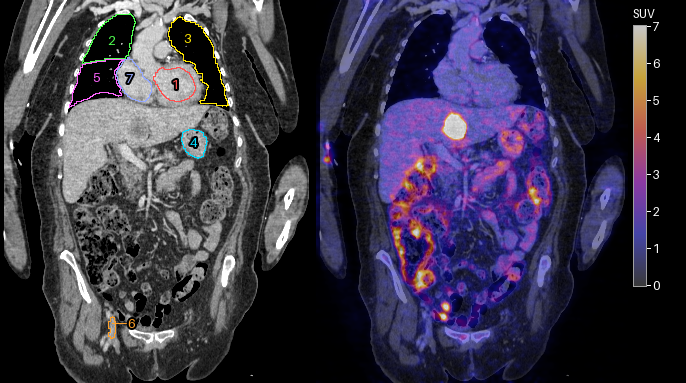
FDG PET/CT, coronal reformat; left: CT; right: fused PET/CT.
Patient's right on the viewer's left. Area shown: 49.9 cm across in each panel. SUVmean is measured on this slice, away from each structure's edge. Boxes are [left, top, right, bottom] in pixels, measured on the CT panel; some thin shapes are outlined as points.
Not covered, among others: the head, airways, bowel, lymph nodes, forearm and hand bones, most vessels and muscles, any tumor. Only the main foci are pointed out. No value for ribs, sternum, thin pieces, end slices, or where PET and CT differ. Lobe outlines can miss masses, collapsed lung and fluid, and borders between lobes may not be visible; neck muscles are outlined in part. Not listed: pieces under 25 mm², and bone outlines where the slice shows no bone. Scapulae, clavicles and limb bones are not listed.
The plane lies in the middle of the trunk.
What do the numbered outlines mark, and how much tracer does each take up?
1: left ventricle, SUVmean 1.3, below the liver
2: right upper lobe, SUVmean 0.4, well below the liver
3: left upper lobe, SUVmean 0.5, well below the liver
4: stomach, SUVmean 3.1; in or next to it: peak SUV 4.8 in this picture
5: right middle lobe, SUVmean 0.4, well below the liver
6: right iliac or femoral vein
7: right atrium, SUVmean 1.4, below the liver
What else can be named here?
Liver: [62, 98, 207, 202]; SUVmean 1.9 away from the foci
Left lower lobe: [223, 106, 228, 109]
Right lower lobe: [90, 93, 117, 98]
Pancreas: [122, 166, 142, 199] and [162, 151, 178, 165]; SUVmean 1.5, below the liver
Myocardium: outline 168,61 184,61 199,76 201,93 189,105 164,105 155,97 154,82 160,93 169,101 174,102 189,99 196,90 196,85 190,72 180,66 165,68 163,65; SUVmean 1.3, below the liver
Aorta: [132, 24, 165, 76]; SUVmean 1.5, below the liver
Right iliac or femoral artery: [106, 310, 109, 318]
Portal and splenic vein: outline 121,143 125,143 133,154 143,162 144,168 140,168 122,156 116,146 and [155, 162, 162, 168]; SUVmean 1.5, below the liver
Pulmonary artery: [153, 42, 168, 56]; SUVmean 1.6, below the liver
Right gluteus medius: [60, 274, 69, 301]; SUVmean 0.6
Right gluteus minimus: [66, 264, 79, 307]; SUVmean 0.6
Left iliopsoas: [210, 276, 220, 310]; SUVmean 0.7
Right iliopsoas: [84, 285, 102, 340]; SUVmean 0.7
Left hip bone: [221, 254, 234, 286] and [155, 330, 173, 342]; SUVmean 1.5
Right hip bone: outline 63,250 71,252 73,256 76,269 81,276 89,298 88,303 80,293 76,272 64,258 60,257 and [129, 327, 152, 343]; SUVmean 1.7
Right ribs: [115, 9, 128, 12] and [97, 20, 103, 26] and [86, 40, 91, 45] and [80, 53, 83, 60] and [74, 69, 78, 75] and [69, 84, 73, 92] and [65, 102, 68, 112] and [60, 124, 62, 135] and [58, 147, 61, 155]
Left ribs: [183, 14, 196, 21] and [204, 27, 207, 34] and [214, 51, 218, 58] and [220, 67, 224, 75] and [225, 83, 229, 90] and [228, 97, 231, 105] and [233, 117, 237, 124] and [238, 136, 241, 145] and [236, 157, 240, 165]
A focus of increased uptake lies in the liver, at [126, 112, 150, 139]; peak above SUV 7, the top of the scale. There is a focus of increased uptake at the level of the abdomen, 22 cm right of the midline (peak SUV 6.3 in this picture), at [8, 156, 13, 161]. There is a focus of increased uptake at the edge of the liver (peak SUV 4.7 in this picture), at [89, 171, 93, 174].
There is increased uptake outside the named organs at [96, 262, 117, 288], [76, 227, 88, 275], [94, 220, 107, 237] and [212, 186, 224, 205] (highest among them: peak above SUV 7, the top of the scale). Uptake is also increased at [96, 157, 120, 178] and [110, 231, 116, 254] (highest among them: peak above SUV 7, the top of the scale).